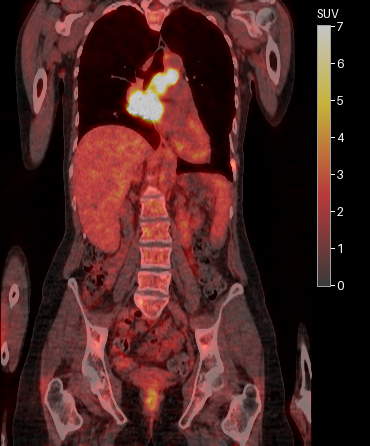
FDG PET/CT, coronal view; PET fused with CT.
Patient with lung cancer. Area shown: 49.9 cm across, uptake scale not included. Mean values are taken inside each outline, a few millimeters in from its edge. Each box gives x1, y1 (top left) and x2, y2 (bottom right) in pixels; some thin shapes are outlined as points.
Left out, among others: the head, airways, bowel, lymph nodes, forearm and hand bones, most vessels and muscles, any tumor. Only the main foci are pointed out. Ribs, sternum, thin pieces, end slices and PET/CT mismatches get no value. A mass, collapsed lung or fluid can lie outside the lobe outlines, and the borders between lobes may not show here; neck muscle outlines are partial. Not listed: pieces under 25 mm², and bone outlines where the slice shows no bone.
The plane lies in the middle of the trunk.
[{"structure": "right adrenal gland", "location": "x1=135 y1=178 x2=138 y2=183"}, {"structure": "left kidney", "location": "x1=183 y1=234 x2=190 y2=246"}, {"structure": "liver", "location": "x1=72 y1=126 x2=150 y2=252 and x1=151 y1=156 x2=156 y2=162", "uptake": "SUVmean about 2.5"}, {"structure": "left lower lobe", "location": "outline 218,137 228,137 231,179 219,171 188,170 177,173 178,157 193,165 210,163 214,153 212,139 217,139", "uptake": "SUVmean about 0.5, well below the liver"}, {"structure": "right lower lobe", "location": "x1=79 y1=97 x2=158 y2=147", "uptake": "SUVmean about 0.6, well below the liver"}, {"structure": "right middle lobe", "location": "x1=100 y1=92 x2=128 y2=106"}, {"structure": "left upper lobe", "location": "x1=160 y1=7 x2=234 y2=138", "uptake": "SUVmean about 0.4, well below the liver"}, {"structure": "right upper lobe", "location": "x1=77 y1=6 x2=157 y2=102", "uptake": "SUVmean about 0.6, well below the liver"}, {"structure": "pancreas", "location": "x1=193 y1=212 x2=203 y2=229", "uptake": "SUVmean about 1.9, below the liver"}, {"structure": "spleen", "location": "x1=208 y1=174 x2=229 y2=248", "uptake": "SUVmean about 2.2, similar to the liver"}, {"structure": "stomach", "location": "x1=182 y1=172 x2=217 y2=200", "uptake": "SUVmean about 1.3, below the liver"}, {"structure": "myocardium", "location": "outline 190,118 199,120 203,124 212,141 213,153 204,162 185,160 178,155 175,149 174,141 178,142 182,151 188,156 201,156 206,149 202,131 198,126 188,121", "uptake": "SUVmean about 2.1, below the liver"}, {"structure": "left atrium", "location": "x1=146 y1=103 x2=185 y2=140", "uptake": "SUVmean about 4.2, above the liver"}, {"structure": "left ventricle", "location": "x1=177 y1=122 x2=205 y2=155", "uptake": "SUVmean about 2.3, similar to the liver"}, {"structure": "aorta", "location": "x1=159 y1=150 x2=176 y2=190 and x1=165 y1=56 x2=182 y2=70", "uptake": "SUVmean about 2.0, below the liver"}, {"structure": "left iliac vein", "location": "x1=168 y1=302 x2=185 y2=323", "uptake": "SUVmean about 1.4, below the liver"}, {"structure": "inferior vena cava", "location": "x1=135 y1=171 x2=140 y2=179"}, {"structure": "pulmonary artery", "location": "x1=155 y1=79 x2=189 y2=98", "uptake": "SUVmean about 1.6, below the liver"}, {"structure": "right gluteus maximus", "location": "x1=45 y1=352 x2=46 y2=359"}, {"structure": "left gluteus medius", "location": "x1=223 y1=296 x2=260 y2=379", "uptake": "SUVmean about 0.7"}, {"structure": "right gluteus medius", "location": "x1=46 y1=289 x2=78 y2=379", "uptake": "SUVmean about 0.8"}, {"structure": "left gluteus minimus", "location": "x1=216 y1=328 x2=236 y2=379", "uptake": "SUVmean about 0.8"}, {"structure": "right gluteus minimus", "location": "x1=69 y1=324 x2=85 y2=374"}, {"structure": "left psoas", "location": "x1=171 y1=225 x2=196 y2=308", "uptake": "SUVmean about 1.0"}, {"structure": "left iliopsoas", "location": "x1=193 y1=304 x2=218 y2=327", "uptake": "SUVmean about 0.9"}, {"structure": "right psoas", "location": "x1=112 y1=230 x2=138 y2=303", "uptake": "SUVmean about 0.9"}, {"structure": "right iliopsoas", "location": "x1=86 y1=309 x2=112 y2=325", "uptake": "SUVmean about 1.0"}, {"structure": "left ilium, acetabulum and ischium", "location": "outline 235,283 241,285 242,291 222,307 217,324 217,333 215,334 215,346 217,347 222,370 217,378 212,380 213,389 209,396 206,397 201,408 191,418 189,424 181,428 178,422 190,404 197,367 200,363 200,352 197,348 195,330 197,328 209,328 213,325 218,318 220,305 228,295 230,287", "uptake": "SUVmean about 1.3"}, {"structure": "right ilium, acetabulum and ischium", "location": "outline 70,277 73,277 76,283 76,291 79,294 86,318 92,324 107,330 102,359 114,402 126,418 126,421 121,424 116,423 112,414 103,408 97,395 93,393 89,380 82,372 87,332 80,305 77,303 73,290 68,286", "uptake": "SUVmean about 1.4"}, {"structure": "sacrum", "location": "x1=133 y1=290 x2=167 y2=319", "uptake": "SUVmean about 2.2"}, {"structure": "left clavicle", "location": "x1=237 y1=0 x2=242 y2=1"}, {"structure": "left femur", "location": "x1=221 y1=384 x2=260 y2=445 and x1=207 y1=373 x2=223 y2=391", "uptake": "SUVmean about 0.7"}, {"structure": "right femur", "location": "x1=44 y1=379 x2=81 y2=439 and x1=83 y1=375 x2=92 y2=383", "uptake": "SUVmean about 0.8"}, {"structure": "left humerus", "location": "x1=256 y1=6 x2=279 y2=85", "uptake": "SUVmean about 0.6"}, {"structure": "right humerus", "location": "x1=33 y1=67 x2=45 y2=113", "uptake": "SUVmean about 1.1"}, {"structure": "left scapula", "location": "x1=232 y1=7 x2=261 y2=36 and x1=257 y1=0 x2=273 y2=6", "uptake": "SUVmean about 1.3"}, {"structure": "right scapula", "location": "x1=55 y1=13 x2=81 y2=35 and x1=51 y1=0 x2=60 y2=1", "uptake": "SUVmean about 1.5"}, {"structure": "vertebrae (parts of 7 levels)", "location": "x1=141 y1=4 x2=164 y2=29 and x1=152 y1=28 x2=157 y2=31 and x1=148 y1=178 x2=150 y2=181 and x1=144 y1=187 x2=159 y2=194 and x1=140 y1=197 x2=167 y2=218 and x1=140 y1=221 x2=170 y2=241 and x1=140 y1=247 x2=170 y2=267 and x1=138 y1=272 x2=169 y2=293", "uptake": "SUVmean about 2.6"}, {"structure": "right ribs", "location": "outline 116,2 129,2 130,4 133,4 133,6 119,5 115,8 112,8 111,10 108,10 107,12 104,12 103,14 103,11 108,6 111,6 and x1=135 y1=6 x2=140 y2=10 and x1=85 y1=22 x2=92 y2=35 and x1=77 y1=47 x2=81 y2=57 and x1=74 y1=67 x2=78 y2=76 and x1=74 y1=88 x2=76 y2=98 and x1=75 y1=112 x2=78 y2=126 and x1=73 y1=139 x2=76 y2=151 and x1=69 y1=163 x2=72 y2=177 and x1=72 y1=197 x2=75 y2=209"}, {"structure": "left ribs", "location": "x1=206 y1=17 x2=215 y2=23 and x1=224 y1=36 x2=231 y2=46 and x1=232 y1=58 x2=236 y2=68 and x1=233 y1=77 x2=236 y2=87 and x1=235 y1=96 x2=237 y2=108 and x1=232 y1=118 x2=235 y2=134 and x1=229 y1=135 x2=232 y2=151 and x1=230 y1=159 x2=235 y2=177 and x1=230 y1=206 x2=231 y2=216"}]
Increased uptake in the chest, near the midline, next to the right lower lobe and the pulmonary artery covers x1=126 y1=67 x2=178 y2=117 (peak over SUV 7, where the scale ends).
There is increased uptake outside the named organs at x1=147 y1=397 x2=151 y2=402 and x1=150 y1=392 x2=153 y2=394 (brightest of these: peak SUV 4.6 in this picture).